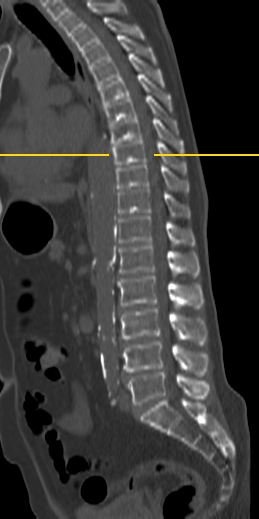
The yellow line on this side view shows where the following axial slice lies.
The slice is at T9.
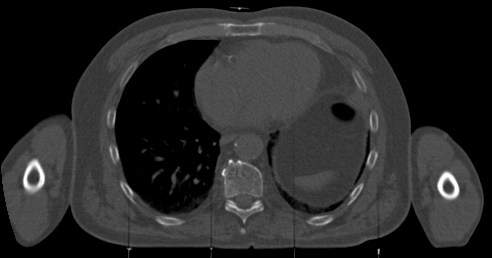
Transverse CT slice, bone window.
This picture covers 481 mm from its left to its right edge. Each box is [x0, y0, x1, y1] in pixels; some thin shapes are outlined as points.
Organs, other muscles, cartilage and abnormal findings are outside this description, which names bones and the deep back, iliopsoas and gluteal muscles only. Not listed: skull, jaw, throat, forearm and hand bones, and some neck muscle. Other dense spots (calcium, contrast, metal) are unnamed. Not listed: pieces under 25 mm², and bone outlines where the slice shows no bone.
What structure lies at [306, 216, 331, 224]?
Left rib 9.
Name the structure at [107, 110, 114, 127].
Right rib 6.
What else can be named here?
Left rib 6: [369, 111, 377, 132]
Right rib 9: [157, 216, 185, 224]
Left rib 4: [312, 40, 331, 53]
Right rib 8: [121, 182, 136, 203]
Sternum: [227, 22, 262, 35]
Left rib 7: [366, 150, 376, 169]
Left rib 5: [352, 71, 365, 92]
Right rib 7: [109, 145, 119, 164]
T9: [221, 159, 262, 196] and [224, 204, 262, 221]
Right rib 5: [120, 63, 136, 86]
Left paraspinal muscles: [249, 214, 296, 236]
Right humerus: [23, 158, 44, 194]
Left rib 8: [348, 184, 362, 204]
Left humerus: [437, 170, 459, 201]
Right paraspinal muscles: [191, 214, 237, 235]